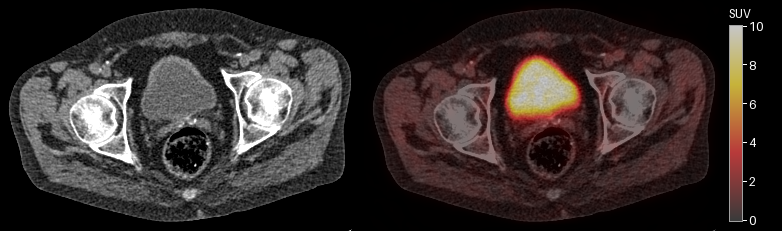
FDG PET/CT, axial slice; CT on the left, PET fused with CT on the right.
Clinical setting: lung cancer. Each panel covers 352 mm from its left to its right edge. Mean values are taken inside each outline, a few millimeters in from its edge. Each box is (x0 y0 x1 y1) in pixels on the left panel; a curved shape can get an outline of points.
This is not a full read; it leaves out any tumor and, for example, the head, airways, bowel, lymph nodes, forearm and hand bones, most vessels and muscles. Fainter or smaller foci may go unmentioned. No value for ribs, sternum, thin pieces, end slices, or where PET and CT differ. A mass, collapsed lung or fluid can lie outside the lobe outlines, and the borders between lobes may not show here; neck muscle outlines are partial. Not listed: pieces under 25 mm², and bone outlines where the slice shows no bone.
Pelvic level.
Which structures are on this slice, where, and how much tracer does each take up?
| Structure | Location | Uptake |
|---|---|---|
| urinary bladder | (141 55 216 120) | peak over SUV 10, where the scale ends |
| left external iliac or femoral artery | (250 50 260 60) | - |
| right external iliac or femoral artery | (90 64 100 74) | - |
| left external iliac or femoral vein | (239 55 251 66) | - |
| right external iliac or femoral vein | (101 65 111 77) | - |
| left gluteus maximus | outline 326,122 331,125 328,141 320,158 311,166 240,197 226,200 213,197 216,188 233,173 274,158 | SUVmean about 0.7 |
| right gluteus maximus | (39 155 161 203) | SUVmean about 0.7 |
| left gluteus medius | (318 115 325 121) | - |
| right gluteus medius | (21 99 57 152) | SUVmean about 1.0 |
| left gluteus minimus | (304 81 311 106) | - |
| right gluteus minimus | (47 115 72 143) | - |
| left iliopsoas | (261 51 286 72) | SUVmean about 1.2 |
| right iliopsoas | (64 70 91 87) | SUVmean about 1.1 |
| left hip bone around the acetabulum | outline 221,70 258,73 260,80 249,91 248,106 245,103 244,109 249,108 256,119 280,125 274,134 237,155 233,151 239,141 235,95 225,83 | SUVmean about 0.8 |
| right hip bone around the acetabulum | (87 79 135 163) | SUVmean about 0.8 |
| coccyx or lowest sacrum | (184 190 195 198) | - |
| left femur | (245 77 292 126) | SUVmean about 0.3 |
| right femur | (69 94 116 144) | SUVmean about 0.4 |